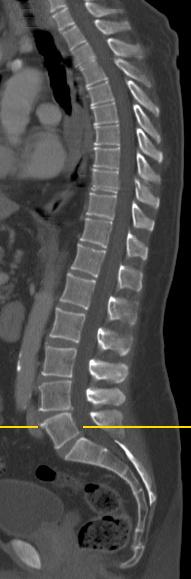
The yellow line on this side view shows where the following axial slice lies.
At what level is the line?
The line crosses the L5 vertebral body.
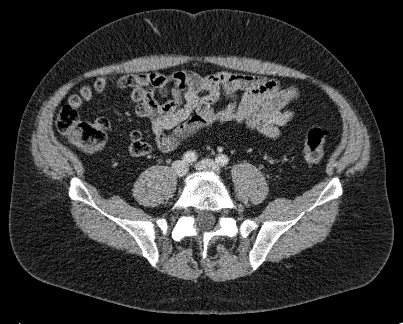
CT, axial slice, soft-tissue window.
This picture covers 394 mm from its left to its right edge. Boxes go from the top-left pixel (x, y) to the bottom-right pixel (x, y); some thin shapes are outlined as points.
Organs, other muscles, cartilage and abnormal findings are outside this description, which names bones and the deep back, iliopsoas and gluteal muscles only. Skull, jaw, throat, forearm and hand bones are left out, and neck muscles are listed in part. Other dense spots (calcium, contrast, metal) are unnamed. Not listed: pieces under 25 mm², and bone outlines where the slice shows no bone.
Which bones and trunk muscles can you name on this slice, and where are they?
| Structure | Location |
|---|---|
| L5 vertebra | (173, 173) to (234, 209) and (203, 223) to (234, 246) and (178, 222) to (195, 239) |
| left ilium | outline (333, 177) (339, 180) (342, 193) (304, 213) (275, 239) (265, 259) (253, 269) (250, 251) (264, 222) (286, 222) (302, 213) (316, 201) |
| right ilium | outline (73, 177) (77, 177) (89, 195) (113, 216) (151, 223) (157, 248) (154, 266) (128, 230) (86, 202) (70, 196) |
| sacrum | (241, 220) to (255, 236) and (156, 219) to (166, 232) and (230, 222) to (235, 230) |
| left deep back muscles | (210, 242) to (246, 278) |
| right deep back muscles | (163, 239) to (198, 276) |
| left gluteus medius | (270, 200) to (339, 259) |
| right gluteus medius | (70, 202) to (137, 252) |
| left psoas | (232, 163) to (266, 202) |
| left iliacus | outline (323, 179) (326, 179) (325, 187) (308, 206) (282, 218) (263, 215) (276, 200) (299, 196) |
| right psoas | (135, 167) to (175, 204) |
| right iliacus | (93, 191) to (142, 218) |